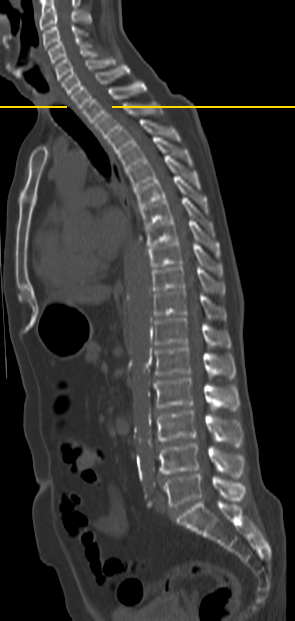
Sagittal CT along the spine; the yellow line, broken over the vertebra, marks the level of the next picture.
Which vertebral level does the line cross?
The line crosses the T1 vertebral body.
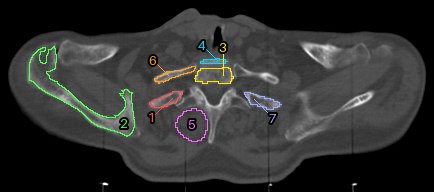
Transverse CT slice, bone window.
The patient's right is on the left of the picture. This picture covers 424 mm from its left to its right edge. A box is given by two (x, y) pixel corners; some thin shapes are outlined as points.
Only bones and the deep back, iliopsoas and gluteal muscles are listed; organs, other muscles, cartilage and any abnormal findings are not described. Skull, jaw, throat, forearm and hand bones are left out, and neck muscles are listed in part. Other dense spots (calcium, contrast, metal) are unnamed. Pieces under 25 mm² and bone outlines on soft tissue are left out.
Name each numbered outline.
1: right 2nd rib
2: right scapula
3: T1 vertebra
4: C7 vertebra
5: right deep back muscles
6: right 1st rib
7: left 2nd rib
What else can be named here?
Part of T2: outline (194, 85) (211, 105) (219, 104) (225, 91) (234, 88) (234, 94) (245, 99) (250, 107) (225, 109) (214, 125) (211, 143) (208, 141) (211, 130) (208, 113) (199, 106) (185, 109) (177, 106) (183, 96) (191, 94)
Left 1st rib: (233, 65)-(277, 83)
Left clavicle: (300, 42)-(369, 67)
Right clavicle: (58, 41)-(117, 64)
Left scapula: outline (371, 90) (378, 91) (366, 102) (340, 112) (325, 127) (297, 141) (287, 135) (287, 131) (303, 119) (303, 103) (296, 97) (299, 94) (309, 91) (308, 106) (316, 114) (324, 115) (335, 111) (355, 95) and (372, 45)-(395, 75)
Left deep back muscles: (220, 110)-(251, 140)